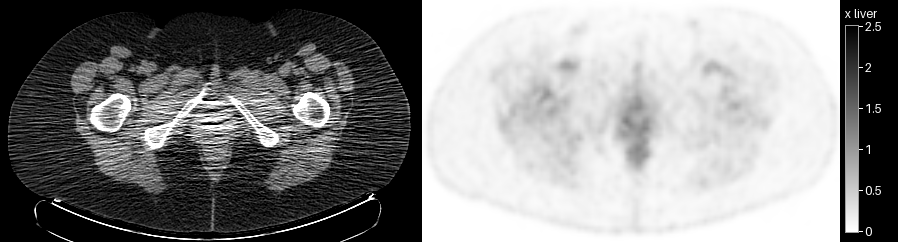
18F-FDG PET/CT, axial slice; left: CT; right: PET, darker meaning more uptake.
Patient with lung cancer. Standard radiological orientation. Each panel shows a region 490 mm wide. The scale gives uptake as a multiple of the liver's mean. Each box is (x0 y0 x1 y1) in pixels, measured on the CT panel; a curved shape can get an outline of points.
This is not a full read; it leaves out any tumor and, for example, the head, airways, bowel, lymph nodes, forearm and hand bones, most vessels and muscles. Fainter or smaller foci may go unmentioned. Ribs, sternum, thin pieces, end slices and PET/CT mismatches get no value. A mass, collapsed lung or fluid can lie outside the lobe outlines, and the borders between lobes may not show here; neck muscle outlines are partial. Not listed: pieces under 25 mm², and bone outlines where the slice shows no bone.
The slice passes through the pelvis.
Left gluteus maximus, (269 135 334 189), mean uptake 0.3 times the liver's. Right gluteus maximus, (85 133 161 190), mean uptake 0.3 times the liver's. Left iliopsoas at (299 82 309 90). The right iliopsoas is at (115 78 131 92). Left inferior pubic (ischiopubic) ramus and ischium outline 227,96 240,101 258,122 273,131 278,137 277,142 272,146 262,144 242,114 232,104 227,103: mean uptake 0.3 times the liver's. Right inferior pubic (ischiopubic) ramus and ischium, outline 203,89 206,89 202,98 204,101 195,105 170,129 160,147 151,149 144,138 145,130 171,122 187,102, mean uptake 0.5 times the liver's. The left femur is at (294 92 329 126), mean uptake 0.5 times the liver's. Right femur (90 93 131 131): mean uptake 0.6 times the liver's.